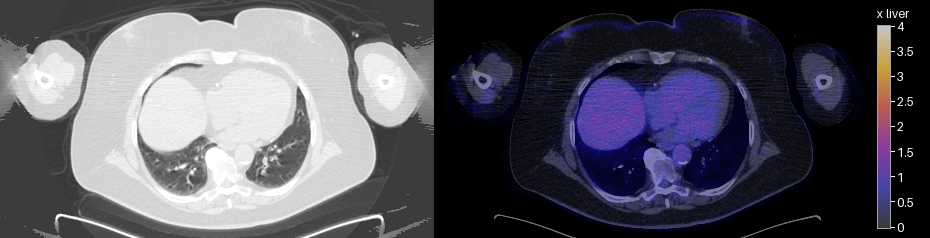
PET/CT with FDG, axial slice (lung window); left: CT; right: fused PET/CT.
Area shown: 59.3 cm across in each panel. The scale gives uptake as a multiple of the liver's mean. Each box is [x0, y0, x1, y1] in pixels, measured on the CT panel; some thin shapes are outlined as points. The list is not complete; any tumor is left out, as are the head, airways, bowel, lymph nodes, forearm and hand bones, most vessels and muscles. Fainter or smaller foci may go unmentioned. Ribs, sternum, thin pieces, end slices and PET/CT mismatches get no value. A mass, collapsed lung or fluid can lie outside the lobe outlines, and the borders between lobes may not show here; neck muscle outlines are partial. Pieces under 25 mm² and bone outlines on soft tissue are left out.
Lower chest and upper abdomen.
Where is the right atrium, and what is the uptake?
At [205, 91, 236, 129]; mean uptake 0.9 times the liver's.
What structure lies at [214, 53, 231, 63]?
Sternum.
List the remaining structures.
Right humerus: [34, 70, 53, 88]; mean uptake 0.3 times the liver's
Left upper lobe: [285, 88, 309, 130]; mean uptake 0.2 times the liver's
Vertebrae (parts of two levels): [206, 158, 249, 200] and [227, 199, 231, 207]; mean uptake 0.5 times the liver's
Liver: [141, 77, 205, 147]; mean uptake on this slice 1.0 times the whole liver's mean
Left lower lobe: [245, 130, 310, 188]; mean uptake 0.3 times the liver's
Left deep back muscles: [233, 193, 261, 204]; mean uptake 0.3 times the liver's
Myocardium: outline 273,78 282,79 288,85 291,94 290,108 280,131 269,139 261,139 258,135 270,131 281,116 286,98 285,87 282,84 273,84 264,89 256,102 242,111 239,117 238,110 253,90; mean uptake 0.6 times the liver's
Aorta: [234, 145, 253, 164]; mean uptake 0.9 times the liver's
Left ribs: [298, 82, 307, 97] and [312, 120, 315, 143] and outline 297,177 293,185 282,193 278,193 277,195 261,193 281,188
Left atrium: [223, 121, 257, 140]; mean uptake 0.8 times the liver's
Right lower lobe: [137, 127, 215, 196] and [141, 92, 146, 109]; mean uptake 0.4 times the liver's
Left humerus: [377, 74, 394, 89]; mean uptake 0.3 times the liver's
Right deep back muscles: [193, 196, 225, 208]; mean uptake 0.3 times the liver's
Right middle lobe: outline 181,64 202,65 203,67 182,68 176,72 172,72 159,78 170,68
Right ventricle: [219, 68, 273, 110]; mean uptake 0.9 times the liver's
Right ribs: [140, 77, 152, 94] and [132, 120, 135, 144] and outline 156,187 178,197 199,197 205,193 206,195 196,200 173,201 162,195
Left ventricle: [240, 85, 285, 134]; mean uptake 0.8 times the liver's